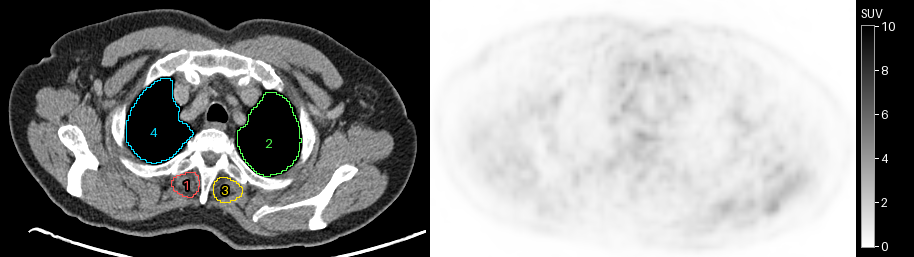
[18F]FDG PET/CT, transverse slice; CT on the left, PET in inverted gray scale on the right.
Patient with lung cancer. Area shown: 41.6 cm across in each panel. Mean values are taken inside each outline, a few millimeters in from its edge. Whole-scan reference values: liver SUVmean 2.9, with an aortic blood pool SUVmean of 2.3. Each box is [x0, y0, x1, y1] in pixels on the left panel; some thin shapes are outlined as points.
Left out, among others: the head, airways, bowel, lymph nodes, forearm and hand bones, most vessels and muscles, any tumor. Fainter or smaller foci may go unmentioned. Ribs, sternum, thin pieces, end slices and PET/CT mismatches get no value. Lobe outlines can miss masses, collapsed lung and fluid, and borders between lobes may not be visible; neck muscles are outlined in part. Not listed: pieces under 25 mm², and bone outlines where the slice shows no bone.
Lower neck and top of the chest.
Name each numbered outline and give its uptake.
1: right deep back muscles, SUVmean about 0.8
2: left upper lobe, SUVmean about 0.7, well below the liver
3: left deep back muscles, SUVmean about 1.0
4: right upper lobe, SUVmean about 0.7, well below the liver
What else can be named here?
Left clavicle: [239, 78, 248, 83]
Right clavicle: [185, 69, 199, 83]
Left scapula: outline 344,165 353,166 356,171 351,178 336,186 320,212 323,227 309,227 314,212 310,206 279,209 255,219 264,207 281,208 316,196 335,171; SUVmean about 1.7
Right scapula: [59, 125, 97, 196]; SUVmean about 1.2
Sternum: [190, 48, 249, 76]
Vertebrae (parts of two levels): [193, 129, 229, 151] and [173, 152, 202, 174] and [217, 155, 246, 182] and [199, 166, 221, 203]
Right ribs: outline 177,52 179,53 166,64 168,69 173,70 172,73 169,76 156,77 145,85 151,66 and [113, 110, 124, 145] and outline 189,142 192,144 191,153 169,173 142,176 128,168 122,160 139,166 159,166 182,153
Left ribs: [257, 61, 282, 91] and [300, 112, 313, 160] and outline 231,147 247,167 260,177 292,180 275,188 265,188 250,182 230,158